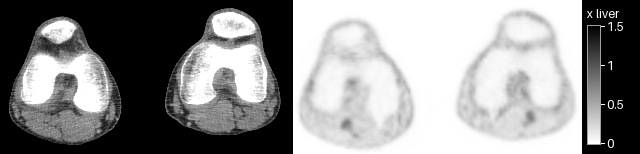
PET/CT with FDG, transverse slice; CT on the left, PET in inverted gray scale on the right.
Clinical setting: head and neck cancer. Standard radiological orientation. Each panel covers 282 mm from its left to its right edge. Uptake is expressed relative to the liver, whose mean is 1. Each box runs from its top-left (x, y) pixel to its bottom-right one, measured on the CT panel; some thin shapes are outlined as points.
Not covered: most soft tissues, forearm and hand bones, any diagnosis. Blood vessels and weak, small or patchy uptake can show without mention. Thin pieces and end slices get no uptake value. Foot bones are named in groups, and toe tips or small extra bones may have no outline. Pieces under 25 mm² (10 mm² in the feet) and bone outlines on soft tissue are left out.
At or near the knees.
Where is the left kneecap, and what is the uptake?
At (212, 12) to (254, 37); about 0.1 x liver.
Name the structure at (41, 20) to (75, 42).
Right kneecap, about 0.1 x liver.
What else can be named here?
Right femur: (21, 53) to (108, 112); about 0.1 x liver
Left femur: (180, 42) to (267, 104); about 0.1 x liver